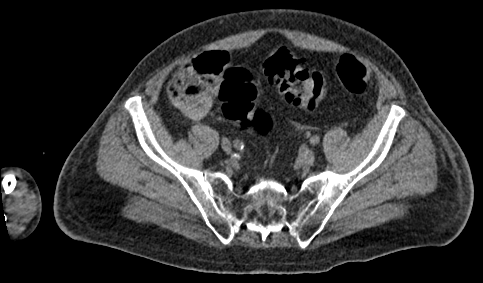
Axial CT, soft-tissue window.
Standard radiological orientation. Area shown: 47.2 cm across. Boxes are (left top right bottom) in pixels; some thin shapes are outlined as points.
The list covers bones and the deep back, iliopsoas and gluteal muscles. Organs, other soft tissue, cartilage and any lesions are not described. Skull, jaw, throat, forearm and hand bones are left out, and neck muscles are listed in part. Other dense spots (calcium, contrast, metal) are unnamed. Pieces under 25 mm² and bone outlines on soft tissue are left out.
Pelvis.
The left ilium is at outline 394,105 403,108 404,114 383,161 347,191 323,228 306,247 301,247 295,234 324,194 328,184 327,172 346,174 355,168 378,141. Right ilium: outline 135,95 140,97 140,105 158,145 176,162 203,175 215,207 231,225 232,236 228,242 221,242 206,224 198,206 176,175 144,150 132,115 126,108 127,99. The sacrum is at (204 174 327 239). Left deep back muscles at (271 233 291 248). The right deep back muscles are at (237 230 257 246). Left gluteus maximus at outline 385,204 402,204 405,212 385,222 341,235 331,242 320,242 335,224. Right gluteus maximus at (120 196 211 243). The left gluteus medius is at outline 417,130 428,136 433,150 431,185 422,191 392,195 358,206 335,218 335,210 346,198 387,172 411,151. The right gluteus medius is at outline 106,132 113,132 144,170 179,187 190,199 190,208 178,208 104,178 98,171 97,155. Left gluteus minimus: outline 400,119 407,119 413,126 404,154 390,168 360,185 358,181 388,154. The right gluteus minimus is at outline 123,115 130,121 134,137 143,151 171,177 152,171 129,152 118,123. Left iliopsoas at (323 107 388 172). The right iliopsoas is at (149 113 216 166).